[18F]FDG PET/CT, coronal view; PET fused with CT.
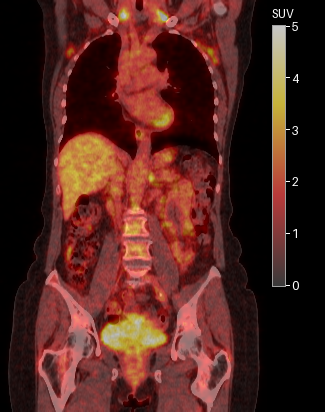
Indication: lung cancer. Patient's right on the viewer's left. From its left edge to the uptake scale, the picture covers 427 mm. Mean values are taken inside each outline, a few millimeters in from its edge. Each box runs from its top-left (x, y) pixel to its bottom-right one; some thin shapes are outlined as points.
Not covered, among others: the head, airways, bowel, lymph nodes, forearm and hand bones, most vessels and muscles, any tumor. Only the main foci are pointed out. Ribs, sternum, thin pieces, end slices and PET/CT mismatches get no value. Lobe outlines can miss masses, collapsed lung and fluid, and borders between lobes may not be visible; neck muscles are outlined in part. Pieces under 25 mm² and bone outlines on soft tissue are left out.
The plane lies in the middle of the trunk.
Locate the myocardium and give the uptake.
At (160, 110) to (172, 126); peak SUV 4.3 in this picture.
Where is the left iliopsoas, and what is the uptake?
Outline (151, 217) (157, 223) (159, 233) (176, 268) (176, 291) (179, 292) (186, 285) (202, 277) (200, 286) (180, 308) (174, 306) (172, 296) (160, 286) (154, 271) (153, 236) (148, 224); SUVmean 0.9.
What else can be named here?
Inferior vena cava: (110, 163) to (123, 216); SUVmean 2.4, below the liver
Right gluteus minimus: outline (55, 294) (59, 294) (63, 298) (70, 315) (68, 316) (67, 329) (58, 344) (48, 349) (59, 327) (60, 311) (59, 305) (55, 301); SUVmean 1.0
Left clavicle: (166, 17) to (176, 25)
Right iliopsoas: outline (110, 236) (117, 242) (117, 271) (107, 297) (100, 303) (95, 314) (88, 314) (71, 297) (65, 285) (81, 296) (87, 295) (102, 247); SUVmean 1.0
Stomach: (153, 150) to (171, 166); SUVmean 2.3, below the liver
Pulmonary artery: (127, 67) to (161, 89); SUVmean 1.9, below the liver
Right middle lobe: (66, 90) to (117, 109); SUVmean 0.6, well below the liver
Left upper lobe: (153, 34) to (213, 106); SUVmean 0.5, well below the liver
Right upper lobe: (66, 36) to (120, 95); SUVmean 0.5, well below the liver
Right lower lobe: (59, 105) to (135, 156); SUVmean 0.6, well below the liver
Left humerus: (213, 0) to (225, 14)
Left gluteus medius: (204, 277) to (228, 347); SUVmean 0.9
Left femur: (178, 333) to (229, 411); SUVmean 0.9
Right inferior pubic (ischiopubic) ramus: (112, 369) to (117, 379)
Right clavicle: (108, 13) to (117, 25)
Left inferior pubic (ischiopubic) ramus: (153, 369) to (159, 381)
Left thyroid lobe: (141, 7) to (148, 20)
Right thyroid lobe: (131, 7) to (140, 21)
Aorta: (129, 137) to (150, 203) and (129, 49) to (156, 70); SUVmean 2.0, below the liver
Right ilium and acetabulum: outline (52, 270) (56, 272) (61, 286) (67, 290) (70, 297) (90, 316) (98, 339) (98, 349) (100, 350) (98, 355) (96, 355) (96, 346) (90, 338) (89, 340) (84, 334) (69, 332) (69, 326) (71, 325) (69, 307) (58, 289) (45, 284) (45, 279); SUVmean 1.4
Left gluteus minimus: (195, 300) to (212, 347); SUVmean 1.1
Left ilium and acetabulum: outline (212, 266) (216, 268) (220, 276) (215, 276) (203, 288) (195, 303) (195, 319) (200, 334) (195, 338) (190, 336) (177, 342) (176, 349) (183, 354) (183, 357) (182, 359) (180, 357) (172, 359) (171, 348) (174, 333) (177, 329) (179, 309) (193, 297) (205, 282); SUVmean 1.4
Vertebrae (parts of four levels): (129, 208) to (142, 212) and (123, 217) to (147, 235) and (123, 240) to (150, 259) and (125, 266) to (148, 274) and (130, 281) to (142, 284); SUVmean 2.4
Left adrenal gland: (148, 172) to (157, 183)
Left lower lobe: (151, 101) to (218, 160); SUVmean 0.5, well below the liver
Right gluteus medius: (35, 287) to (56, 351); SUVmean 1.0
Right femur: (38, 331) to (92, 411); SUVmean 1.0
Left atrium: (124, 92) to (159, 119); SUVmean 2.0, below the liver
Pancreas: (157, 170) to (175, 181); SUVmean 2.2, below the liver
Left ribs: (169, 30) to (178, 35) and (191, 41) to (195, 46) and (202, 52) to (206, 59) and (208, 67) to (211, 72) and (212, 82) to (216, 89) and (214, 97) to (217, 104) and (213, 114) to (216, 123) and (213, 133) to (217, 141) and (219, 155) to (220, 164) and (216, 185) to (218, 192)
Right ribs: (101, 30) to (112, 36) and (84, 43) to (88, 48) and (74, 54) to (78, 61) and (68, 69) to (70, 76) and (63, 84) to (65, 91) and (61, 99) to (65, 106) and (62, 116) to (65, 124) and (59, 135) to (61, 141) and (54, 159) to (56, 166) and (57, 185) to (58, 194)
Liver: (57, 133) to (128, 220); SUVmean 2.9
Left iliac vein: outline (144, 273) (152, 273) (157, 279) (159, 286) (166, 294) (167, 304) (165, 306) (160, 301) (160, 294) (150, 284) (148, 279) (144, 278); SUVmean 2.0, below the liver
Urinary bladder: (102, 322) to (164, 349); peak above SUV 5, the top of the scale
Increased uptake in or close to the urinary bladder lies at (102, 328) to (126, 345), (132, 318) to (140, 336) and (142, 331) to (162, 344); brightest of these: peak above SUV 5, the top of the scale.
A focus of increased uptake lies in the lower neck or upper chest, left of the midline, next to the left clavicle, at (157, 11) to (167, 20); peak above SUV 5, the top of the scale. Focal uptake in the lower neck or upper chest, right of the midline, at (119, 11) to (126, 18): peak above SUV 5, the top of the scale.